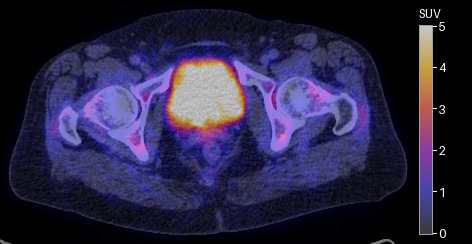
18F-FDG PET/CT, transverse slice; fused image.
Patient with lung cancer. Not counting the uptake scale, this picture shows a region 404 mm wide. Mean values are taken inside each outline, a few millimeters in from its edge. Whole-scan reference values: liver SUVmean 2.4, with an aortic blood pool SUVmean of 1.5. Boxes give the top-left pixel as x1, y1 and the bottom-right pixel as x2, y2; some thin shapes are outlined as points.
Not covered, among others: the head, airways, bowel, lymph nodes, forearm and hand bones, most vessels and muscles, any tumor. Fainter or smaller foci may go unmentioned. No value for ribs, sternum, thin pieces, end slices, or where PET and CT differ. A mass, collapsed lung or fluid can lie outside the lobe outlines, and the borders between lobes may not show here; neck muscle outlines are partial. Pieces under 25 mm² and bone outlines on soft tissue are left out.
The slice passes through the pelvis.
[{"structure": "urinary bladder", "location": "x1=166 y1=58 x2=244 y2=126", "uptake": "peak above SUV 5, the top of the scale"}, {"structure": "left femoral artery", "location": "x1=270 y1=48 x2=278 y2=58"}, {"structure": "right femoral artery", "location": "x1=130 y1=55 x2=139 y2=64"}, {"structure": "left femoral vein", "location": "x1=260 y1=55 x2=269 y2=64"}, {"structure": "right femoral vein", "location": "x1=140 y1=62 x2=150 y2=72"}, {"structure": "left gluteus maximus", "location": "x1=233 y1=128 x2=367 y2=203", "uptake": "SUVmean 0.6"}, {"structure": "right gluteus maximus", "location": "x1=50 y1=142 x2=195 y2=209", "uptake": "SUVmean 0.5"}, {"structure": "right gluteus medius", "location": "x1=50 y1=98 x2=59 y2=117"}, {"structure": "left iliopsoas", "location": "x1=276 y1=52 x2=318 y2=80", "uptake": "SUVmean 0.8"}, {"structure": "right iliopsoas", "location": "x1=97 y1=58 x2=132 y2=80", "uptake": "SUVmean 0.6"}, {"structure": "left acetabulum, superior pubic ramus and ischium", "location": "outline 233,61 272,79 275,82 270,95 273,106 303,119 303,124 290,135 289,144 280,151 271,147 273,130 264,98 252,84 240,83", "uptake": "SUVmean 1.4"}, {"structure": "right hip bone around the acetabulum", "location": "outline 170,67 173,71 169,86 154,95 147,108 143,130 147,160 140,160 126,144 108,132 129,124 142,111 139,99 131,92 131,85 163,75", "uptake": "SUVmean 1.4"}, {"structure": "left femur", "location": "x1=276 y1=76 x2=357 y2=134", "uptake": "SUVmean 0.9"}, {"structure": "right femur", "location": "x1=58 y1=85 x2=136 y2=144", "uptake": "SUVmean 0.9"}]